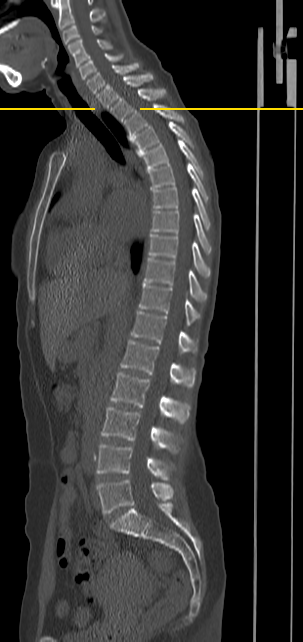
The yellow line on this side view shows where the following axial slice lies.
The line runs through the body of T2.
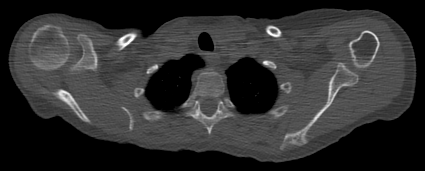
Axial CT, bone window.
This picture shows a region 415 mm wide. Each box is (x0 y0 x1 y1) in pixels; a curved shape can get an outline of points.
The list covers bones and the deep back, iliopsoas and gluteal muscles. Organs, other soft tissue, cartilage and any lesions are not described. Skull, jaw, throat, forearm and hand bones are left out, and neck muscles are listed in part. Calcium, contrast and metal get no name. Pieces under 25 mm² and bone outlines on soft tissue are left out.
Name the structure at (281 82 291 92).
Left 2nd rib.
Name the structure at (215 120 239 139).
Left deep back muscles.
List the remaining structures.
Part of T3: outline 200,99 202,101 199,108 204,116 211,117 216,112 216,100 220,100 232,115 215,122 209,133 202,122 186,113 191,111 196,100
Right scapula: (65 34 97 74) and outline 56,89 68,91 89,122 83,120 67,104 48,91 and (124 109 132 128)
T2 vertebra: (193 71 223 96)
Left 3rd rib: (272 105 288 116) and (224 97 233 106)
Left 1st rib: (263 60 275 68)
Left clavicle: (266 25 281 38)
Right 3rd rib: (143 111 161 119) and (183 94 194 105)
Right humerus: (29 25 70 71)
Left scapula: outline 341,62 358,74 356,83 343,86 337,92 331,105 310,128 304,142 282,147 285,134 305,126 325,102 328,80
Right 1st rib: (146 65 157 73)
Right clavicle: (116 32 136 51)
Left humerus: (348 30 379 72)
Right deep back muscles: (178 119 205 139)
Right 2nd rib: (133 88 143 96)